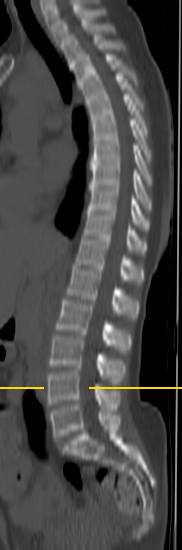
Sagittal CT along the spine; the yellow line, broken over the vertebra, marks the level of the next picture.
The line crosses the L4 vertebral body.
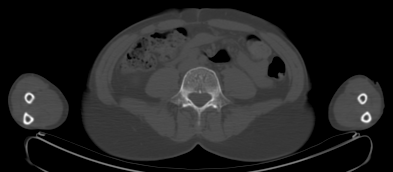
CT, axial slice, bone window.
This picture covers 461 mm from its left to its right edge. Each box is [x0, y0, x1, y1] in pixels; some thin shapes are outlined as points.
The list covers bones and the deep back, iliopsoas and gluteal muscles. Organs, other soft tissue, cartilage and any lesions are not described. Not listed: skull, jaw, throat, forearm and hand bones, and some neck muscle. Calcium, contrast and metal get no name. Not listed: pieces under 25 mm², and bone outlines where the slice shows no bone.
[{"structure": "L4", "location": "[170, 67, 229, 118]"}, {"structure": "left paraspinal muscles", "location": "[204, 109, 250, 140]"}, {"structure": "right paraspinal muscles", "location": "[147, 107, 195, 139]"}, {"structure": "left psoas muscle", "location": "[223, 69, 253, 97]"}, {"structure": "right psoas muscle", "location": "[146, 66, 178, 96]"}]